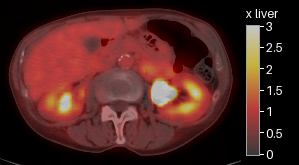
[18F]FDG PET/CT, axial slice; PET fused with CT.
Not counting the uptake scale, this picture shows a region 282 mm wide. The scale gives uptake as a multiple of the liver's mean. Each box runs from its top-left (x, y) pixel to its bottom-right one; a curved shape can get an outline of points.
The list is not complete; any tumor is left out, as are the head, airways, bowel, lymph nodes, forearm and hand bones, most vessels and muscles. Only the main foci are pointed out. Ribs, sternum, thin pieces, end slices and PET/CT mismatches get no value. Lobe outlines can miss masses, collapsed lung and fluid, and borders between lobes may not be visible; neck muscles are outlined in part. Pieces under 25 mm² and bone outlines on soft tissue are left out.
The slice passes through the abdomen.
[{"structure": "gallbladder", "location": "(87, 37) to (99, 50)"}, {"structure": "left kidney", "location": "(157, 74) to (209, 119)", "uptake": "about 1.7 x liver"}, {"structure": "right kidney", "location": "(38, 86) to (82, 119)", "uptake": "about 1.4 x liver"}, {"structure": "liver", "location": "(24, 19) to (142, 100)", "uptake": "mean uptake on this slice 1.0 times the whole liver's mean"}, {"structure": "pancreas", "location": "(114, 40) to (136, 49)"}, {"structure": "stomach with its contents", "location": "(138, 32) to (172, 64)", "uptake": "about 0.7 x liver"}, {"structure": "aorta", "location": "(119, 55) to (132, 67)"}, {"structure": "IVC", "location": "(96, 59) to (114, 69)"}, {"structure": "left paraspinal muscles", "location": "(125, 118) to (170, 147)", "uptake": "about 0.4 x liver"}, {"structure": "right paraspinal muscles", "location": "(70, 119) to (113, 145)", "uptake": "about 0.4 x liver"}, {"structure": "left psoas muscle", "location": "(145, 87) to (151, 108)"}, {"structure": "right psoas muscle", "location": "(86, 87) to (93, 108)"}, {"structure": "vertebrae (parts of two levels)", "location": "(110, 87) to (140, 100) and (101, 106) to (109, 120) and (130, 107) to (137, 118) and outline (109, 110) (113, 111) (118, 119) (126, 111) (133, 115) (132, 119) (123, 123) (121, 132) (124, 141) (122, 143) (117, 142) (113, 121) (105, 119)"}, {"structure": "left rib", "location": "(213, 95) to (217, 102)"}]
On PET there is increased uptake at (151, 79) to (176, 105), (180, 104) to (193, 111) and (187, 84) to (200, 98), in or next to the left kidney (highest among them: peak above the display maximum of 3 x liver). Increased uptake in or close to the right kidney lies at (59, 94) to (71, 112); peak above the display maximum of 3 x liver.